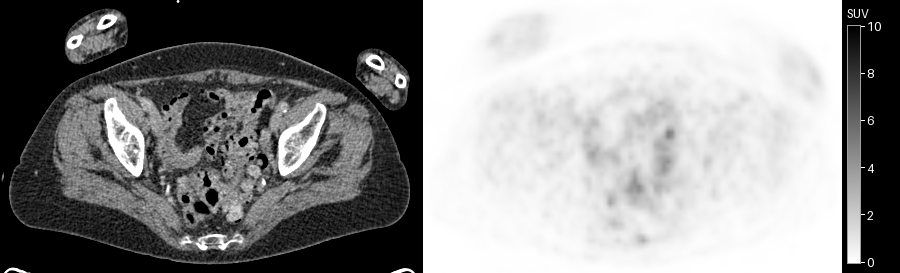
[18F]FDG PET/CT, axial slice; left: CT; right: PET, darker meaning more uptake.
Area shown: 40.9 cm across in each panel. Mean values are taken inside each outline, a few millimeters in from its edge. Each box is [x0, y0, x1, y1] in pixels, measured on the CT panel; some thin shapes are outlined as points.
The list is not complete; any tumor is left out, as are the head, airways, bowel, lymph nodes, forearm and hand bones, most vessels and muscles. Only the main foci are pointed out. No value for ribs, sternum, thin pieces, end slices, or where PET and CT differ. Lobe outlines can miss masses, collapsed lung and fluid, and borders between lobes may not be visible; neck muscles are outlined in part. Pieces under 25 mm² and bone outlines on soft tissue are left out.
Pelvic level.
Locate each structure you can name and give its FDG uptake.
| Structure | Location | Uptake |
|---|---|---|
| left external iliac or femoral artery | [279, 100, 287, 112] | - |
| right external iliac or femoral artery | [140, 97, 152, 110] | - |
| left external iliac or femoral vein | [270, 110, 281, 130] | - |
| left external iliac vein | [262, 133, 267, 144] | - |
| right external iliac or femoral vein | [150, 108, 161, 135] | - |
| left gluteus maximus | outline 351,173 360,173 361,176 360,189 355,195 311,205 285,219 266,235 257,235 254,228 259,220 297,190 | SUVmean 0.6 |
| right gluteus maximus | outline 62,163 115,183 152,206 175,233 176,244 168,242 127,213 65,192 60,182 | SUVmean 0.5 |
| left gluteus medius | [307, 119, 367, 179] | SUVmean 0.9 |
| right gluteus medius | [57, 110, 98, 169] | SUVmean 0.7 |
| left gluteus minimus | outline 334,111 343,117 335,142 315,164 302,170 302,165 324,138 328,117 | SUVmean 0.7 |
| right gluteus minimus | outline 90,105 98,110 99,132 119,165 103,158 83,130 83,116 | SUVmean 0.9 |
| left iliopsoas | outline 317,91 327,91 335,99 317,102 300,121 282,127 282,116 291,106 | SUVmean 1.1 |
| right iliopsoas | [100, 88, 147, 130] | SUVmean 1.1 |
| left ilium | [279, 103, 326, 175] | SUVmean 1.2 |
| right ilium | [103, 99, 144, 175] | SUVmean 1.2 |
| sacrum | [180, 234, 243, 249] | SUVmean 1.6 |
There is also increased uptake at [243, 130, 249, 137] and [210, 180, 217, 191] (highest among them: peak SUV 4.9 in this picture), outside the named organs.